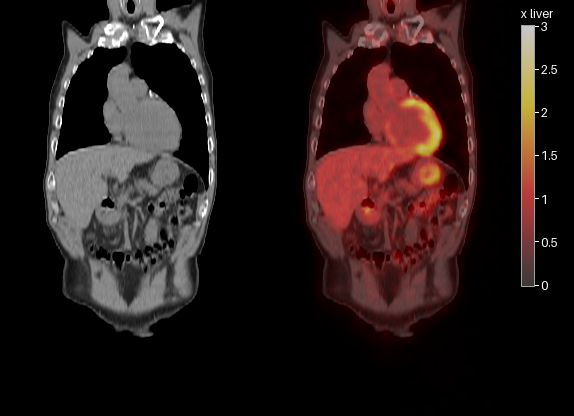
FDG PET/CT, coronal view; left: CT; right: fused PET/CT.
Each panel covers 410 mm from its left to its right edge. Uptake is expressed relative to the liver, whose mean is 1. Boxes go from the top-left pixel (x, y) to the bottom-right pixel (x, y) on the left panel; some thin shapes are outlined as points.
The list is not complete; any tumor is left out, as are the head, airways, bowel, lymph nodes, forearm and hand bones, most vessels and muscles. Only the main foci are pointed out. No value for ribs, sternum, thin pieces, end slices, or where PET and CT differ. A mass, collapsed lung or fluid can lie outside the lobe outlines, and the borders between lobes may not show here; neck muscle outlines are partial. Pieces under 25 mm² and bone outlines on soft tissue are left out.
The plane lies in the front part of the trunk.
Anatomy and uptake:
- Liver: (55, 147) to (150, 227); mean uptake on this slice 1.0 times the whole liver's mean
- Lower lobe of the left lung: (175, 147) to (208, 187); about 0.2 x liver
- Lower lobe of the right lung: outline (87, 134) (109, 134) (109, 140) (106, 140) (105, 143) (91, 143) (90, 146) (76, 146) (75, 149) (67, 149) (56, 159) (56, 150) (68, 147) (78, 138) (86, 138)
- Middle lobe of the right lung: (57, 97) to (108, 149); about 0.2 x liver
- Upper lobe of the left lung: (132, 44) to (207, 149); about 0.2 x liver
- Upper lobe of the right lung: (66, 47) to (125, 99); about 0.2 x liver
- Pancreas: (136, 181) to (158, 196) and (117, 188) to (131, 205)
- Stomach with its contents: (151, 160) to (179, 187) and (97, 210) to (119, 224); about 1.3 x liver
- Heart muscle: outline (143, 97) (166, 100) (168, 105) (174, 109) (182, 128) (181, 140) (176, 149) (167, 149) (166, 152) (154, 152) (153, 149) (146, 149) (145, 146) (136, 146) (129, 137) (128, 116) (132, 119) (136, 137) (141, 138) (142, 141) (147, 141) (153, 147) (171, 147) (175, 143) (177, 128) (168, 109) (164, 108) (163, 105) (140, 105) (139, 100) (142, 100); about 1.6 x liver
- Right atrium: (103, 97) to (126, 137); about 0.8 x liver
- Left ventricle: (129, 103) to (176, 146); about 1.1 x liver
- Right ventricle: (125, 122) to (132, 143)
- Aorta: (107, 63) to (133, 108); about 0.8 x liver
- Portal or splenic vein: (104, 172) to (108, 177)
- Pulmonary artery: (130, 78) to (146, 96); about 0.8 x liver
- Left clavicle: (142, 16) to (163, 40); about 0.3 x liver
- Right clavicle: (105, 25) to (120, 37)
- Sternum: (114, 31) to (127, 46)
- Right ribs: (88, 50) to (92, 58) and (73, 66) to (76, 71) and (65, 81) to (69, 87) and (59, 97) to (64, 105) and (56, 116) to (61, 127) and (51, 141) to (56, 152) and (48, 172) to (54, 184)
- Left ribs: (166, 34) to (172, 43) and (178, 44) to (184, 52) and (191, 59) to (195, 68) and (199, 75) to (203, 83) and (201, 94) to (206, 102) and (205, 116) to (210, 124) and (208, 138) to (212, 152) and (209, 169) to (212, 184)